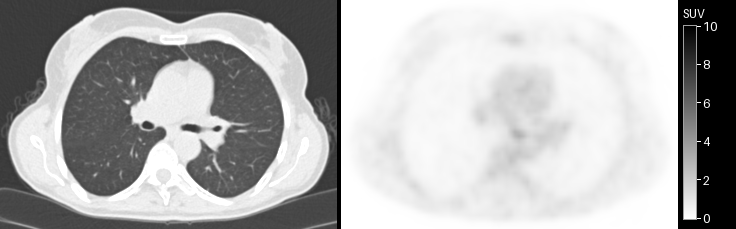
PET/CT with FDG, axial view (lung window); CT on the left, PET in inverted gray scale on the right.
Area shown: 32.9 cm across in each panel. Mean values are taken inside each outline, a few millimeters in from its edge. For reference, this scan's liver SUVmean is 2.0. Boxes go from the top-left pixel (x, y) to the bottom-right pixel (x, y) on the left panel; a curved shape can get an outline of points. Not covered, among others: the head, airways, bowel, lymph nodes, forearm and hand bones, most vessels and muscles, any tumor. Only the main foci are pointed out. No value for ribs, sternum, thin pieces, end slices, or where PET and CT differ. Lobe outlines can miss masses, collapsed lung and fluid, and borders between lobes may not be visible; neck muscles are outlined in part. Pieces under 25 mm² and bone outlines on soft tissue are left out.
Chest.
[{"structure": "left lower lobe", "location": "(186, 141) to (277, 197)", "uptake": "SUVmean about 0.5, well below the liver"}, {"structure": "right lower lobe", "location": "(62, 127) to (165, 195)", "uptake": "SUVmean about 0.4, well below the liver"}, {"structure": "left upper lobe", "location": "(182, 41) to (283, 149)", "uptake": "SUVmean about 0.4, well below the liver"}, {"structure": "right upper lobe", "location": "(61, 36) to (186, 146)", "uptake": "SUVmean about 0.3, well below the liver"}, {"structure": "aorta", "location": "(155, 70) to (185, 98) and (173, 133) to (200, 160)", "uptake": "SUVmean about 1.6, below the liver"}, {"structure": "pulmonary artery", "location": "(141, 68) to (211, 123) and (206, 132) to (221, 144)", "uptake": "SUVmean about 1.5, below the liver"}, {"structure": "left deep back muscles", "location": "(170, 190) to (201, 208)", "uptake": "SUVmean about 0.8"}, {"structure": "right deep back muscles", "location": "(132, 190) to (161, 206)", "uptake": "SUVmean about 0.8"}, {"structure": "left scapula", "location": "(270, 138) to (308, 185)"}, {"structure": "right scapula", "location": "(31, 136) to (62, 183)"}, {"structure": "sternum", "location": "(160, 35) to (186, 43)"}, {"structure": "vertebrae (parts of two levels)", "location": "outline (158, 144) (168, 145) (175, 153) (178, 178) (188, 185) (194, 192) (192, 194) (178, 184) (167, 184) (172, 177) (168, 167) (158, 167) (154, 173) (158, 183) (150, 183) (152, 173) (147, 161) (153, 147) and (158, 189) to (169, 203)"}, {"structure": "right ribs", "location": "(55, 113) to (60, 141) and (58, 156) to (66, 177) and (110, 166) to (149, 198) and (72, 184) to (89, 201)"}, {"structure": "left ribs", "location": "(226, 39) to (252, 58) and (283, 101) to (289, 126) and (276, 142) to (286, 161) and outline (179, 165) (201, 188) (229, 203) (218, 203) (201, 197) (178, 173) and (252, 173) to (269, 195)"}]